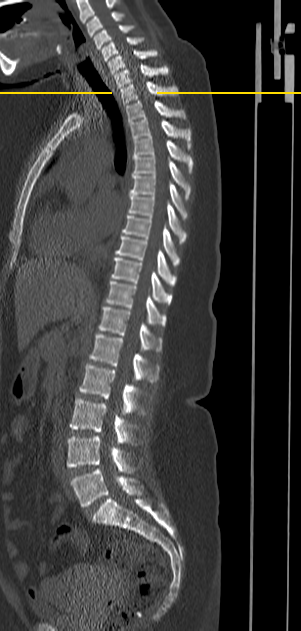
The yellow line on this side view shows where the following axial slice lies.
The line crosses the T1 vertebral body.
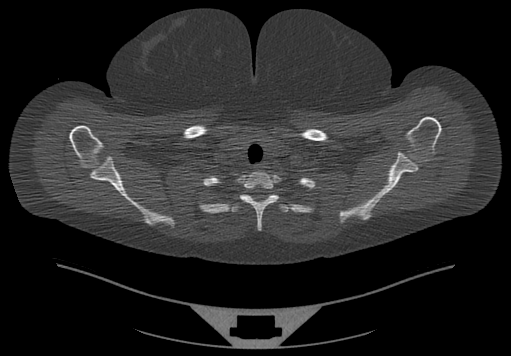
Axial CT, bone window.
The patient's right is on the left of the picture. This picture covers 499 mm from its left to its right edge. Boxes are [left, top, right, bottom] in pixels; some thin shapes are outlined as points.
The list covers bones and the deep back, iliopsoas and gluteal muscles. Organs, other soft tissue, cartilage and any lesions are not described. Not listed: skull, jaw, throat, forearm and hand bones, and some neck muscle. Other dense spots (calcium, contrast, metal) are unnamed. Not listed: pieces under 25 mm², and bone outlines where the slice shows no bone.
Structures:
T1: [244, 171, 273, 188] and outline 240,194 250,196 257,202 277,196 276,201 269,202 262,209 260,230 257,228 257,211 250,202 241,199
Part of T2: [280, 205, 287, 212]
Left clavicle: [299, 129, 328, 141]
Right clavicle: [183, 125, 209, 138]
Left humerus: [405, 116, 441, 164]
Right humerus: [69, 125, 104, 169]
Left scapula: outline 399,151 404,151 417,162 418,169 405,172 395,187 377,203 370,216 365,219 352,216 342,221 341,210 366,202 380,187 386,166
Right scapula: outline 105,156 112,158 123,175 129,195 146,208 170,216 173,219 171,225 146,222 109,182 90,176 91,170
Left paraspinal muscles: [264, 206, 290, 230]
Right paraspinal muscles: [229, 205, 254, 228]
Right ribs: [204, 176, 223, 185] and [199, 203, 230, 212]
Left ribs: [298, 179, 314, 188] and [289, 203, 310, 212]